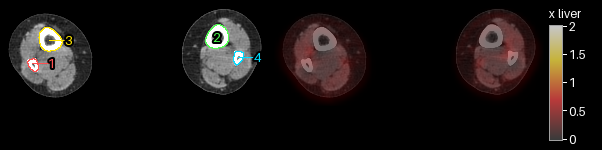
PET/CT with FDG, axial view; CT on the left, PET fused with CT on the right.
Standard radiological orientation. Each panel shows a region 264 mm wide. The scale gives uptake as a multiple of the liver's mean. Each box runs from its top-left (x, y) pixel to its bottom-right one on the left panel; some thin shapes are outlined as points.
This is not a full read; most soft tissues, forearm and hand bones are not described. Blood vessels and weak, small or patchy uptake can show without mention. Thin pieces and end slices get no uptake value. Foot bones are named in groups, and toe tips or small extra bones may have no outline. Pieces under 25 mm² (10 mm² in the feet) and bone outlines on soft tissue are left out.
Lower legs.
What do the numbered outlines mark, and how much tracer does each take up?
1: right fibula
2: left tibia, about 0.1 x liver
3: right tibia, about 0.1 x liver
4: left fibula